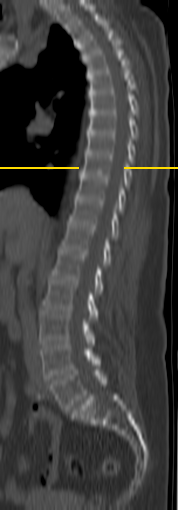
The yellow line on this side view shows where the following axial slice lies.
The slice is at T9.
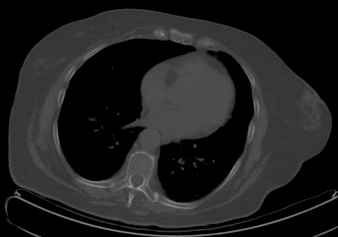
CT, axial slice, bone window.
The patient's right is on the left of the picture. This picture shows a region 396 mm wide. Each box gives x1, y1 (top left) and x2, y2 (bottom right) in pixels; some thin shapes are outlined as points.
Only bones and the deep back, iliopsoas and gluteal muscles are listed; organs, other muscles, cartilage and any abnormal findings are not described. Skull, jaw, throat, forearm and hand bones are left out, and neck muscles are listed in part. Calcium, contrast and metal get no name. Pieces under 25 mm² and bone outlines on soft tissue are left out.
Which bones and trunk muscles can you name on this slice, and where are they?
Part of T8 at x1=127 y1=192 x2=134 y2=205. The T9 vertebra is at x1=112 y1=151 x2=155 y2=201. Left 5th rib: x1=245 y1=70 x2=254 y2=87. The left 6th rib is at x1=254 y1=101 x2=258 y2=115. Left 7th rib at x1=247 y1=125 x2=253 y2=143. The left 8th rib is at x1=216 y1=161 x2=240 y2=191. Left 9th rib: x1=161 y1=198 x2=192 y2=208. Right 5th rib at x1=83 y1=43 x2=105 y2=60. Right 6th rib: x1=65 y1=68 x2=74 y2=81. The right 7th rib is at x1=57 y1=91 x2=63 y2=107. Right 8th rib: x1=53 y1=125 x2=60 y2=155. The right 9th rib is at x1=79 y1=172 x2=123 y2=187. Sternum: x1=170 y1=31 x2=192 y2=44. The left deep back muscles are at x1=134 y1=195 x2=163 y2=212. The right deep back muscles are at x1=99 y1=191 x2=126 y2=203.